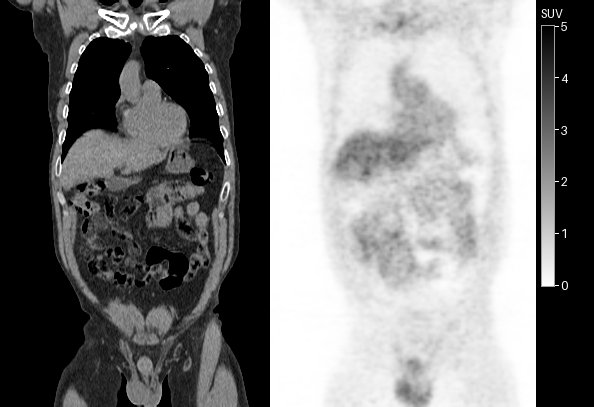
18F-FDG PET/CT, coronal view; left: CT; right: PET, darker meaning more uptake.
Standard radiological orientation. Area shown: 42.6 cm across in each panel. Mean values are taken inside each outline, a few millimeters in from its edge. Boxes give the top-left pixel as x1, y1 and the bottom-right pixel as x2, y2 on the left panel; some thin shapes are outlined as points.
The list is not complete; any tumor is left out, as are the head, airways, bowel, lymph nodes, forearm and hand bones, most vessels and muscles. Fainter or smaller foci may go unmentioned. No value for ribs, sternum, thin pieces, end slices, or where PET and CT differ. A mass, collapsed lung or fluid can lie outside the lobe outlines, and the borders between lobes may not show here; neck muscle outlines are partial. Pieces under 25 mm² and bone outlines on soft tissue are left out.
The plane lies in the front part of the trunk.
Gallbladder: x1=77 y1=176 x2=92 y2=183. Liver x1=60 y1=131 x2=166 y2=188: SUVmean 2.1. Left lower lobe, x1=195 y1=122 x2=224 y2=160, SUVmean 0.3. Right lower lobe: x1=61 y1=144 x2=69 y2=158. The right middle lobe is at x1=64 y1=92 x2=119 y2=145, SUVmean 0.4. Left upper lobe x1=141 y1=36 x2=217 y2=136: SUVmean 0.3. The right upper lobe is at x1=70 y1=38 x2=130 y2=95, SUVmean 0.3. Stomach x1=165 y1=146 x2=194 y2=173 and x1=105 y1=174 x2=141 y2=188: SUVmean 0.9. Myocardium x1=149 y1=101 x2=187 y2=143: SUVmean 1.5. Right atrium at x1=115 y1=96 x2=123 y2=110 and x1=123 y1=113 x2=125 y2=117. Left ventricle, x1=159 y1=107 x2=182 y2=138, SUVmean 1.5. The right ventricle is at x1=124 y1=94 x2=163 y2=145, SUVmean 1.8. The aorta is at x1=119 y1=62 x2=139 y2=100, SUVmean 1.6. Portal and splenic vein: x1=117 y1=165 x2=121 y2=168. Pulmonary artery, x1=142 y1=79 x2=159 y2=95, SUVmean 1.7. Left clavicle, x1=143 y1=9 x2=168 y2=29, SUVmean 1.0. The right clavicle is at x1=98 y1=9 x2=127 y2=29, SUVmean 1.1. Sternum at x1=125 y1=23 x2=136 y2=33 and x1=139 y1=24 x2=142 y2=27. Right ribs: x1=105 y1=26 x2=112 y2=37 and x1=89 y1=34 x2=98 y2=40 and x1=79 y1=45 x2=84 y2=53 and x1=70 y1=64 x2=77 y2=72 and x1=66 y1=83 x2=71 y2=93 and x1=63 y1=107 x2=67 y2=117 and x1=59 y1=131 x2=65 y2=143 and x1=56 y1=158 x2=60 y2=173. The left ribs are at x1=160 y1=26 x2=168 y2=35 and x1=180 y1=34 x2=188 y2=42 and x1=193 y1=49 x2=201 y2=57 and x1=205 y1=64 x2=211 y2=72 and x1=209 y1=83 x2=215 y2=93 and x1=216 y1=105 x2=222 y2=115 and x1=220 y1=128 x2=226 y2=138 and x1=225 y1=150 x2=229 y2=164 and x1=220 y1=182 x2=228 y2=198.